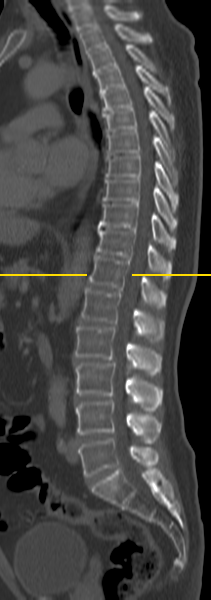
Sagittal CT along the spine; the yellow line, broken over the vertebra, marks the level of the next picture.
Level: T12.
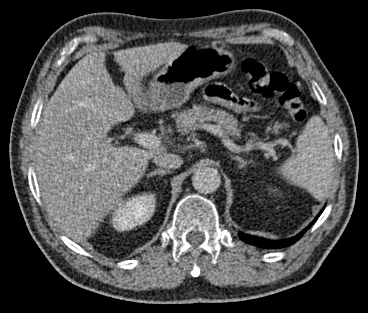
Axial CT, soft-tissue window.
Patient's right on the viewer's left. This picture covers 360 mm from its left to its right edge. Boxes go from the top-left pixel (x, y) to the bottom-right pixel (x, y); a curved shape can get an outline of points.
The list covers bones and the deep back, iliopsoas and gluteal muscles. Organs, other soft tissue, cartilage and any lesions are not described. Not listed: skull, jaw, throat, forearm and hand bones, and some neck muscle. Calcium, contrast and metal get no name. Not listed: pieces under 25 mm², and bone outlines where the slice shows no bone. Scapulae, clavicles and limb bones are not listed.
Anatomy:
- Part of T11: (191, 264) to (198, 275)
- T12 vertebra: (168, 195) to (220, 263)
- Left 8th rib: (313, 83) to (326, 103)
- Left 9th rib: (334, 136) to (341, 158)
- Left 10th rib: (311, 207) to (329, 231)
- Left 11th rib: (262, 253) to (283, 262)
- Left 12th rib: (221, 231) to (232, 245)
- Right 8th rib: (31, 103) to (41, 126)
- Right 9th rib: (28, 169) to (39, 203)
- Right 10th rib: (62, 238) to (90, 255)
- Right 11th rib: (119, 261) to (136, 268)
- Right 12th rib: (163, 234) to (168, 243)
- Left deep back muscles: (204, 250) to (267, 283)
- Right deep back muscles: (113, 253) to (189, 286)